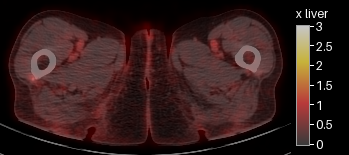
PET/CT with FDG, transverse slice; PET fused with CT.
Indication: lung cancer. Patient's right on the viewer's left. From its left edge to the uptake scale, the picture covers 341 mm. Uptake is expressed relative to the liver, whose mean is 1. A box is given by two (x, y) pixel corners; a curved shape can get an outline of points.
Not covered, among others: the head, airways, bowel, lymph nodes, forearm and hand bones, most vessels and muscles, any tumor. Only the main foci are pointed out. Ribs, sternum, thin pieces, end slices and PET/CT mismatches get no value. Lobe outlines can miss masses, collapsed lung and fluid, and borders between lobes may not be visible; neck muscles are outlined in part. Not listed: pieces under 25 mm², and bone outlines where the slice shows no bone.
Level of the upper thighs, below the pelvic bones.
Left gluteus maximus (203, 82)-(256, 121): mean uptake 0.3 times the liver's. The right gluteus maximus is at (33, 90)-(84, 121), mean uptake 0.3 times the liver's. The left femur is at (235, 45)-(260, 72), mean uptake 0.3 times the liver's. Right femur (31, 49)-(55, 79): mean uptake 0.2 times the liver's.